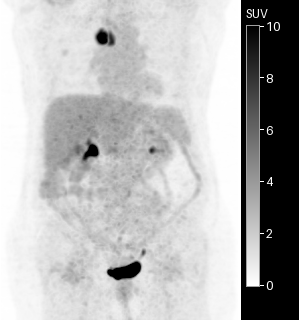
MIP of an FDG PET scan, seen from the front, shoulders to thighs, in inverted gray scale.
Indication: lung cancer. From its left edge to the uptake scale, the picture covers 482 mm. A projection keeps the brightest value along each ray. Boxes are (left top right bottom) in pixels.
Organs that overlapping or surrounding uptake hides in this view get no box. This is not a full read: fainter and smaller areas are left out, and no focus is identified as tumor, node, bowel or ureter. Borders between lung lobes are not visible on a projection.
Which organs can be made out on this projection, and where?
The liver is at (42 95 154 176), around SUV 3.5 as projected. Spleen, (146 105 192 155), around SUV 2.6 as projected. The left kidney is at (138 122 176 174), SUV up to 8.8 here. The right kidney is at (65 122 102 174), peak above the display maximum of SUV 10. Bladder, (105 254 141 281), peak above the display maximum of SUV 10.
A focus of increased uptake lies in the right lung field, in or next to the upper lobe of the right lung, at (94 29 108 44); peak above the display maximum of SUV 10. There is a focus of increased uptake in the chest, near the midline (SUV up to 8.7 here), at (105 31 115 47). A focus of increased uptake lies over the liver, at (70 144 84 156); SUV up to 6.2 here.